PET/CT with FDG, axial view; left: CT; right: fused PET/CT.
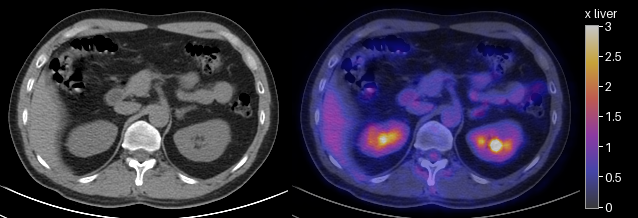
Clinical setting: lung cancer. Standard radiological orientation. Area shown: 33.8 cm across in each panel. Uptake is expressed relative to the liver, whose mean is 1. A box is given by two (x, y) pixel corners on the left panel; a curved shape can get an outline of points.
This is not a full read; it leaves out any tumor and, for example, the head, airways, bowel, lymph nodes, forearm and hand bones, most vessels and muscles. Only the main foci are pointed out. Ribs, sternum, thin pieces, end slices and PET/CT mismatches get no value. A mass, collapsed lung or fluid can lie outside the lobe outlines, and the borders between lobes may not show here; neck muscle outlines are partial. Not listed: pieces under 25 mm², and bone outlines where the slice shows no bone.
Abdominal level.
[{"structure": "left adrenal", "location": "(175, 109)-(190, 118)"}, {"structure": "left kidney", "location": "(173, 120)-(230, 161)", "uptake": "about 1.4 x liver"}, {"structure": "right kidney", "location": "(68, 120)-(117, 156)", "uptake": "about 1.7 x liver"}, {"structure": "liver", "location": "(29, 70)-(68, 172)", "uptake": "mean uptake on this slice 1.0 times the whole liver's mean"}, {"structure": "pancreas", "location": "(127, 69)-(159, 96) and (178, 92)-(183, 97)", "uptake": "about 0.7 x liver"}, {"structure": "aorta", "location": "(149, 105)-(168, 127)", "uptake": "about 0.8 x liver"}, {"structure": "IVC", "location": "(114, 102)-(140, 114)", "uptake": "about 0.8 x liver"}, {"structure": "left paraspinal muscles", "location": "(145, 170)-(201, 197)", "uptake": "about 0.4 x liver"}, {"structure": "right paraspinal muscles", "location": "(83, 168)-(133, 194)", "uptake": "about 0.4 x liver"}, {"structure": "vertebrae (parts of two levels)", "location": "outline (139, 121) (147, 123) (157, 131) (159, 135) (158, 142) (152, 132) (144, 134) (139, 129) (128, 131) (133, 124) and (122, 141)-(144, 149) and (129, 160)-(152, 184)"}, {"structure": "right ribs", "location": "(27, 79)-(32, 90) and (23, 110)-(26, 122) and (37, 156)-(47, 166) and (79, 175)-(96, 182)"}, {"structure": "left ribs", "location": "(257, 82)-(263, 92) and (260, 111)-(264, 123) and (234, 157)-(246, 170) and (179, 175)-(196, 183)"}]
On PET there is increased uptake at (186, 138)-(192, 144) and (196, 138)-(217, 152), in or next to the left kidney (brightest of these: peak above the display maximum of 3 x liver). On PET there is increased uptake at (86, 132)-(105, 146), in or next to the right kidney (peak above the display maximum of 3 x liver).